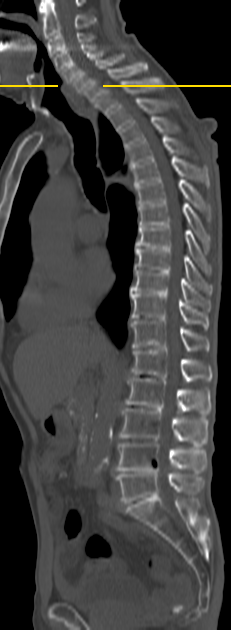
The yellow line on this side view shows where the following axial slice lies.
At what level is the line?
The slice is at C7.
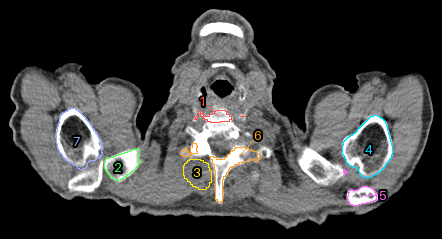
CT, axial slice, soft-tissue window.
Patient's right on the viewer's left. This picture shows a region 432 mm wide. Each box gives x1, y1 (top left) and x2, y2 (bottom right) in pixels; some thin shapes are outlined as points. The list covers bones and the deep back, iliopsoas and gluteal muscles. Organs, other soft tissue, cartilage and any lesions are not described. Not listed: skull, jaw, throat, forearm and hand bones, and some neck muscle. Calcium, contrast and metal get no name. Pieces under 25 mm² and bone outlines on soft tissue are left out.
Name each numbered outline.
1: C6 vertebra
2: right clavicle
3: right deep back muscles
4: left humerus
5: left scapula
6: T1 vertebra
7: right humerus
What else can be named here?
C7 vertebra: x1=186 y1=122 x2=237 y2=153
Left 1st rib: x1=258 y1=148 x2=269 y2=156
Left clavicle: x1=298 y1=148 x2=343 y2=182
Right scapula: x1=69 y1=155 x2=104 y2=192
Left deep back muscles: x1=227 y1=167 x2=251 y2=196